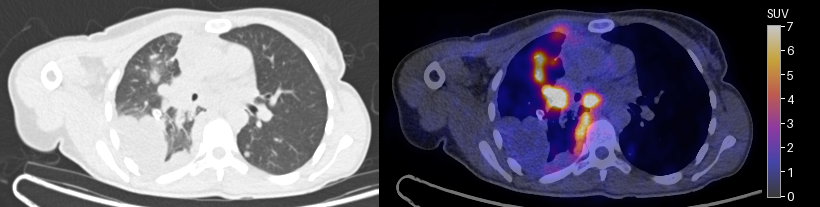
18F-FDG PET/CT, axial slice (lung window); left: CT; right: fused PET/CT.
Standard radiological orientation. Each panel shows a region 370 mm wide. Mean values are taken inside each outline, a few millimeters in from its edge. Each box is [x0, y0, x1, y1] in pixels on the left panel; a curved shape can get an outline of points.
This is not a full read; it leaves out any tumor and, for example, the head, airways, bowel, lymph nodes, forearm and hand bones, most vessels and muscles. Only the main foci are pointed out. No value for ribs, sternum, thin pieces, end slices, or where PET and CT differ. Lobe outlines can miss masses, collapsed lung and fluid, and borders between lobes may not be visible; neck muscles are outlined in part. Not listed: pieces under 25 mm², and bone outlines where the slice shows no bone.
Thoracic level.
On this slice:
- Left lower lobe: [237, 114, 325, 173]; SUVmean 0.4
- Right lower lobe: [159, 107, 201, 162]
- Left upper lobe: [220, 24, 327, 118]; SUVmean 0.3
- Right upper lobe: [115, 33, 181, 119]; SUVmean 1.1 outside the foci
- Aorta: [196, 47, 222, 73] and [226, 108, 247, 127]; SUVmean 1.0
- Pulmonary artery: [226, 47, 250, 75] and [179, 87, 196, 98] and [262, 110, 270, 118]; SUVmean 0.8
- Left deep back muscles: [225, 170, 253, 187]; SUVmean 0.5
- Right deep back muscles: [183, 168, 215, 184]; SUVmean 0.6
- Right humerus: [41, 62, 61, 89]; SUVmean 0.4
- Left scapula: [309, 136, 352, 179]
- Right scapula: outline 99,141 106,145 116,165 126,174 128,177 126,181 103,159 96,147
- Sternum: [205, 19, 231, 32]
- Vertebrae (parts of two levels): [190, 121, 248, 174] and [217, 170, 222, 178]; SUVmean 1.3
- Right ribs: [109, 71, 118, 89] and [106, 104, 111, 119] and [111, 131, 118, 147] and [199, 147, 203, 154] and [125, 159, 139, 175] and [155, 164, 191, 183]
- Left ribs: [305, 51, 319, 72] and [326, 91, 332, 107] and [325, 119, 332, 133] and [313, 145, 324, 164] and [269, 172, 299, 184]
An area of increased uptake lies at the edge of the right upper lobe, covering [147, 48, 187, 114]; peak above SUV 7, the top of the scale. Increased uptake in the chest, right of the midline, next to the right lower lobe and the spine covers [188, 91, 219, 158] (peak above SUV 7, the top of the scale). A focus of increased uptake lies at the edge of the right upper lobe, at [167, 24, 185, 42]; peak SUV 4.3 in this picture.